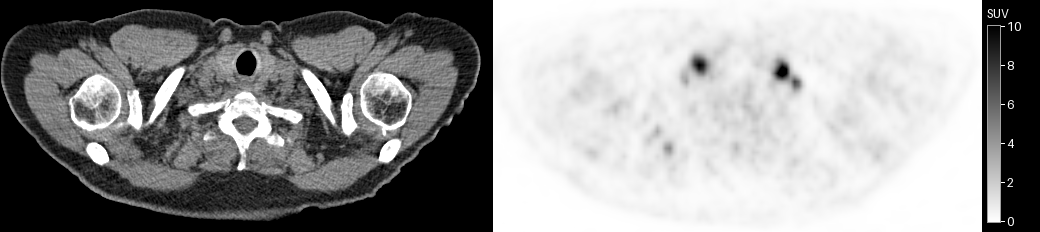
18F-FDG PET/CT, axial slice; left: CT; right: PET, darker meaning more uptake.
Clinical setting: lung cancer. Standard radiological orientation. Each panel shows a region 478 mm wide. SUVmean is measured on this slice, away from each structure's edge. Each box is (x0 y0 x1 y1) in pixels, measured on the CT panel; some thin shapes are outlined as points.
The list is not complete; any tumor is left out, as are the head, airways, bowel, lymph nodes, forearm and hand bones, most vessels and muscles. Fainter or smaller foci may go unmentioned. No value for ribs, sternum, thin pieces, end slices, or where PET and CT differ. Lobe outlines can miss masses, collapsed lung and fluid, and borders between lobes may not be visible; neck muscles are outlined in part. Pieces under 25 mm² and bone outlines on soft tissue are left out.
The slice passes through the thoracic inlet.
Structures:
- Left lobe of the thyroid: (260 54 273 81)
- Right lobe of the thyroid: (217 55 234 82)
- Left paraspinal muscles: (249 141 280 169); mean SUV 1.2
- Right paraspinal muscles: (206 136 234 166); mean SUV 0.9
- Left clavicle: outline 304,69 315,76 326,92 331,104 333,123 306,81; mean SUV 0.7
- Right clavicle: outline 181,67 183,72 175,87 161,111 150,122 158,92 168,77; mean SUV 0.9
- Left humerus: (360 72 411 131); mean SUV 0.9
- Right humerus: (70 75 121 130); mean SUV 1.1
- Left scapula: (340 95 372 136) and (379 139 400 162); mean SUV 1.4
- Right scapula: (108 92 143 130) and (86 143 108 164); mean SUV 1.3
- Vertebrae (parts of three levels): (235 93 254 98) and outline 232,102 256,102 270,122 267,134 255,135 248,144 242,169 238,169 241,153 237,142 218,124 220,116 and (204 133 213 138) and (266 135 282 144); mean SUV 1.6
- Right rib: (189 101 227 115)
- Left rib: (267 106 300 122)
There is a focus of increased uptake in the lower neck, left of the midline, next to the left clavicle (peak above the display maximum of SUV 10), at (279 59 307 90). A focus of increased uptake lies in the lower neck, right of the midline, next to the right lobe of the thyroid, at (197 54 216 75); peak above the display maximum of SUV 10. Focal uptake in the lower neck, right of the midline, at (172 145 178 152): SUV up to 4.6 here.